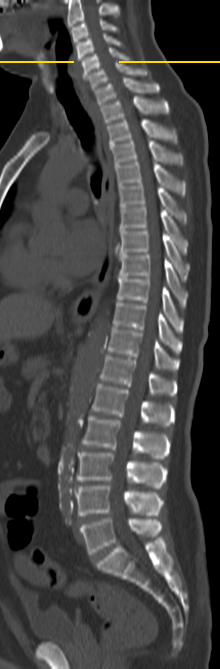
The yellow line on this side view shows where the following axial slice lies.
The slice is at C5.
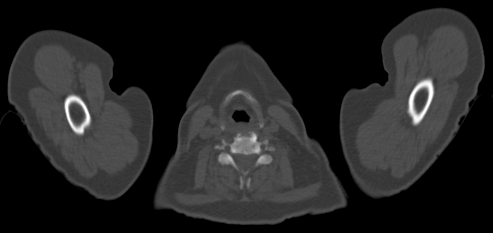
CT, axial slice, bone window.
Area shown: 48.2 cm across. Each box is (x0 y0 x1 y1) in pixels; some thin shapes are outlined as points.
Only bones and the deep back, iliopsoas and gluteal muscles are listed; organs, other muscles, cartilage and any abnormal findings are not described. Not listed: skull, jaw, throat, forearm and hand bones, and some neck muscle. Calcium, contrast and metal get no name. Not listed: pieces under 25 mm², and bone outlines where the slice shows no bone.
| Structure | Location |
|---|---|
| C5 vertebra | (215 132 274 155) and (240 178 250 187) and (258 158 270 163) |
| part of C6 | (219 153 234 165) and (259 155 269 160) |
| left humerus | (407 76 433 126) |
| right humerus | (64 93 90 136) |
| left deep back muscles (part) | (251 170 270 192) |
| right deep back muscles (part) | (216 178 230 189) |